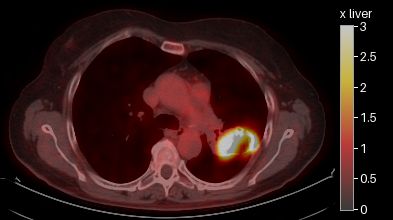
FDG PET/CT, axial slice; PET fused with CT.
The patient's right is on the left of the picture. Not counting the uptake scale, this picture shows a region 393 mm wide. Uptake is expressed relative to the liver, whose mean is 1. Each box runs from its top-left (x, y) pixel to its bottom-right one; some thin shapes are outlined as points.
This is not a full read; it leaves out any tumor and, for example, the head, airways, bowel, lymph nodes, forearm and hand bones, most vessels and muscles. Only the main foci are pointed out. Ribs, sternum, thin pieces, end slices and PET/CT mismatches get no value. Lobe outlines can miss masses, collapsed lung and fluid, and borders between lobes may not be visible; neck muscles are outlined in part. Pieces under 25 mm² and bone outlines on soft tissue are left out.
Thoracic level.
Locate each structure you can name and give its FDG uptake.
On this slice:
- Lower lobe of the left lung: (188, 147) to (244, 181); about 0.4 x liver
- Lower lobe of the right lung: (98, 145) to (151, 183)
- Upper lobe of the left lung: (189, 50) to (266, 138) and (202, 136) to (210, 148); about 0.3 x liver
- Upper lobe of the right lung: (72, 38) to (179, 171); about 0.2 x liver
- Aorta: (156, 74) to (184, 105) and (177, 131) to (201, 158); about 0.8 x liver
- Pulmonary artery: (195, 112) to (204, 125)
- Left paraspinal muscles: (171, 185) to (198, 199); about 0.3 x liver
- Right paraspinal muscles: (136, 184) to (162, 199); about 0.3 x liver
- Left scapula: outline (288, 129) (292, 130) (291, 135) (281, 142) (276, 156) (258, 173) (255, 181) (252, 184) (249, 184) (249, 181) (274, 156) (284, 132)
- Right scapula: outline (43, 125) (48, 125) (51, 128) (58, 148) (66, 158) (75, 165) (85, 177) (85, 180) (79, 178) (75, 168) (58, 150) (53, 136) (43, 130)
- Sternum: (162, 41) to (184, 53)
- Vertebrae (parts of two levels): (153, 141) to (179, 166) and outline (155, 169) (159, 169) (159, 174) (164, 180) (169, 179) (175, 169) (179, 178) (186, 180) (193, 187) (189, 188) (174, 180) (163, 183) (154, 182) (139, 189) (138, 186) (151, 176) and (162, 182) to (172, 193)
- Right ribs: (102, 32) to (128, 48) and (69, 74) to (79, 99) and (67, 123) to (76, 150) and outline (151, 163) (152, 172) (133, 190) (108, 188) (98, 184) (94, 179) (96, 176) (112, 183) (125, 184) (143, 175)
- Left ribs: (239, 59) to (257, 80) and (265, 92) to (273, 110) and (263, 124) to (271, 144) and outline (181, 161) (195, 178) (210, 184) (219, 184) (241, 175) (232, 186) (226, 188) (199, 188) (179, 170)
A focus of increased uptake lies in the left lung field, in or next to the upper lobe of the left lung, at (216, 126) to (259, 160); peak above the display maximum of 3 x liver.